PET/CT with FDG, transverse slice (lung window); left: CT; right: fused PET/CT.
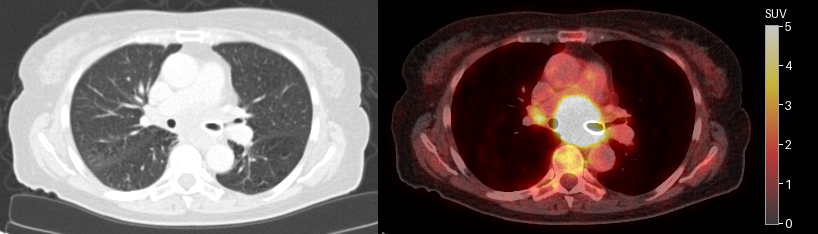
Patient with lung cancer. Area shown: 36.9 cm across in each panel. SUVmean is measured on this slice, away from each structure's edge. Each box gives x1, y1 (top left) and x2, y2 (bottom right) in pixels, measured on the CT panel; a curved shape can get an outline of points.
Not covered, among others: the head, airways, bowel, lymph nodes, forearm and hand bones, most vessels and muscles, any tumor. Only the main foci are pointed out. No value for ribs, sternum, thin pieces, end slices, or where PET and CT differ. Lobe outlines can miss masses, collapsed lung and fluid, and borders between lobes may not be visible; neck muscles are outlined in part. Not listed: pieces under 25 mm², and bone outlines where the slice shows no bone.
The slice passes through the chest.
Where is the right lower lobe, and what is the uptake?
At x1=91 y1=129 x2=171 y2=191; SUVmean 0.6.
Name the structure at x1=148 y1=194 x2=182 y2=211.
Right deep back muscles, SUVmean 0.9.
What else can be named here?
Aorta: x1=162 y1=52 x2=196 y2=87 and x1=207 y1=144 x2=233 y2=171; SUVmean 1.6
Right ribs: x1=70 y1=71 x2=81 y2=90 and x1=62 y1=108 x2=67 y2=127 and x1=70 y1=149 x2=84 y2=176 and outline 168,169 171,171 170,178 161,182 150,195 136,199 116,199 106,196 110,192 146,189 158,183
Left lower lobe: x1=216 y1=134 x2=307 y2=194; SUVmean 0.4
Vertebrae (parts of two levels): outline 180,146 190,146 198,152 201,158 199,177 216,189 218,199 211,199 201,191 190,191 196,177 189,171 183,171 176,178 176,183 184,191 171,191 166,196 151,199 154,191 174,176 171,154 and x1=183 y1=195 x2=190 y2=205; SUVmean 1.9
Left deep back muscles: x1=193 y1=195 x2=229 y2=211; SUVmean 0.7
Right upper lobe: x1=70 y1=43 x2=181 y2=170; SUVmean 0.4
Left upper lobe: x1=213 y1=41 x2=312 y2=139; SUVmean 0.3
Left scapula: x1=298 y1=147 x2=334 y2=181
Left ribs: x1=285 y1=54 x2=303 y2=70 and x1=311 y1=89 x2=318 y2=103 and x1=310 y1=120 x2=318 y2=140 and x1=263 y1=168 x2=299 y2=199 and x1=201 y1=169 x2=223 y2=194
Right scapula: x1=39 y1=134 x2=74 y2=173
Pulmonary artery: x1=157 y1=63 x2=222 y2=114 and x1=231 y1=126 x2=250 y2=140; SUVmean 2.0
Sternum: x1=176 y1=31 x2=204 y2=41
A focus of increased uptake lies in the chest, near the midline, next to the pulmonary artery and the spine, at x1=171 y1=96 x2=226 y2=148; peak above SUV 5, the top of the scale. There is a focus of increased uptake in the chest, right of the midline, next to the right upper lobe and the pulmonary artery (peak SUV 4.9 in this picture), at x1=150 y1=106 x2=163 y2=123.